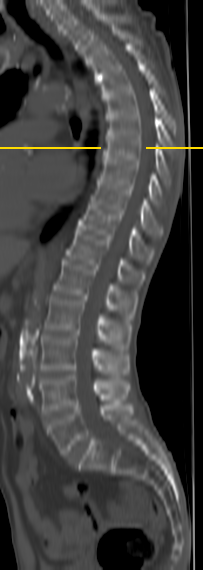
Sagittal CT along the spine; the yellow line, broken over the vertebra, marks the level of the next picture.
Level: T8.
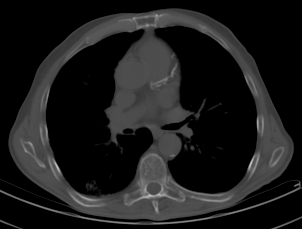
Axial CT, bone window.
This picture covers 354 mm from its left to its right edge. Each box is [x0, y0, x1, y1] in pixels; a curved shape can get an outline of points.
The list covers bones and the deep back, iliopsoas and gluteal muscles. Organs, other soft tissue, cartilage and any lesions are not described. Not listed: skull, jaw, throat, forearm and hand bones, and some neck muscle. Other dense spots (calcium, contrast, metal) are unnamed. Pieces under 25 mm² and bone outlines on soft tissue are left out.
Part of T7: [152, 200, 157, 212]. T8 at outline 151,153 159,156 165,166 165,184 184,199 177,201 166,196 143,197 127,205 124,203 125,197 141,187 140,162. The left rib 4 is at [215, 36, 228, 49]. Left rib 5: [245, 75, 256, 95]. The left rib 6 is at [257, 116, 263, 135]. Left rib 7 at [247, 154, 259, 178]. The left rib 8 is at outline 168,177 174,184 185,190 203,194 228,194 231,197 224,201 192,198 171,187. Right rib 4: [66, 44, 83, 59]. The right rib 5 is at [40, 89, 48, 109]. Right rib 6: [40, 126, 47, 145]. Right rib 7 at [48, 159, 61, 179]. Right rib 8: [70, 192, 104, 206]. Sternum at [132, 14, 159, 28]. Left scapula at [269, 147, 283, 166]. The right scapula is at [21, 140, 44, 167]. Left paraspinal muscles at [160, 200, 191, 213]. The right paraspinal muscles are at [116, 201, 151, 215].